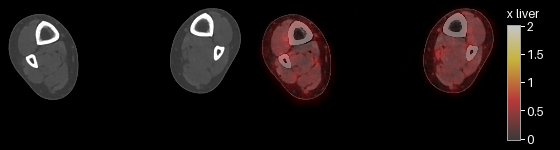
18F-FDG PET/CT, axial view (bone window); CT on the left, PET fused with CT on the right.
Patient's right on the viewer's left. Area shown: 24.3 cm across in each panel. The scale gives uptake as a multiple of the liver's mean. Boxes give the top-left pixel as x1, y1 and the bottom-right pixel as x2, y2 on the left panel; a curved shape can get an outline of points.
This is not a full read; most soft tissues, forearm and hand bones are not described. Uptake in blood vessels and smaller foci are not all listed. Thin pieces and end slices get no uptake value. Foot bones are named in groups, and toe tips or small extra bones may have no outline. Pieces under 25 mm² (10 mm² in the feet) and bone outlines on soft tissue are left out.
The slice passes through the lower legs.
Left fibula: x1=213 y1=45 x2=224 y2=61. The right fibula is at x1=26 y1=54 x2=37 y2=68. Left tibia x1=190 y1=12 x2=215 y2=36: mean uptake 0.1 times the liver's. Right tibia, x1=35 y1=20 x2=58 y2=45, mean uptake 0.1 times the liver's.